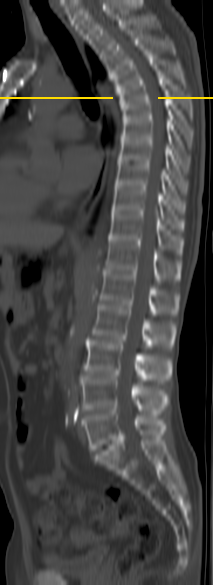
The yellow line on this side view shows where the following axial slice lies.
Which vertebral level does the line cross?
Level: T5.
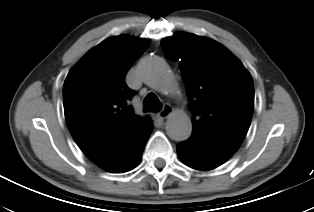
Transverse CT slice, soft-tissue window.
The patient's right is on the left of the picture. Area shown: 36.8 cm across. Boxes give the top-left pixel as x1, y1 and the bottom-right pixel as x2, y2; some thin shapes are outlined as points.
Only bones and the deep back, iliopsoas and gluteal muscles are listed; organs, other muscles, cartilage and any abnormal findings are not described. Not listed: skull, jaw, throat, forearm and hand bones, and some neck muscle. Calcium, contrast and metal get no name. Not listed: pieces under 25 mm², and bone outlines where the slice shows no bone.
T5 vertebra at x1=145 y1=132 x2=172 y2=159 and x1=149 y1=173 x2=166 y2=192. Part of T6: outline 166,159 170,161 173,167 187,174 189,178 186,180 172,173 162,173 161,172 167,163 and x1=146 y1=161 x2=158 y2=172 and x1=133 y1=174 x2=143 y2=181. The left 3rd rib is at x1=245 y1=63 x2=257 y2=77. Left 4th rib: x1=254 y1=93 x2=260 y2=111. Left 5th rib: x1=246 y1=124 x2=255 y2=145. Left 6th rib at x1=202 y1=160 x2=236 y2=175 and x1=173 y1=155 x2=192 y2=173. The right 2nd rib is at x1=99 y1=34 x2=108 y2=42. Right 3rd rib: x1=56 y1=70 x2=66 y2=86. Right 4th rib at x1=57 y1=101 x2=63 y2=125. Right 5th rib: x1=69 y1=142 x2=83 y2=163. Right 6th rib: outline 145,163 142,170 125,181 105,177 107,174 118,175 130,172. The sternum is at x1=142 y1=20 x2=171 y2=41. Left scapula at outline 277,124 283,126 281,133 270,137 260,154 231,176 234,169 250,161 259,153 272,127. Right scapula at outline 36,118 44,120 52,141 59,152 71,163 81,166 84,169 84,173 80,172 57,152 46,131 35,127 33,120. Left deep back muscles at x1=165 y1=176 x2=187 y2=188. Right deep back muscles at x1=131 y1=176 x2=156 y2=190.